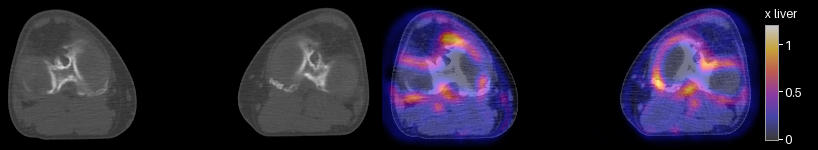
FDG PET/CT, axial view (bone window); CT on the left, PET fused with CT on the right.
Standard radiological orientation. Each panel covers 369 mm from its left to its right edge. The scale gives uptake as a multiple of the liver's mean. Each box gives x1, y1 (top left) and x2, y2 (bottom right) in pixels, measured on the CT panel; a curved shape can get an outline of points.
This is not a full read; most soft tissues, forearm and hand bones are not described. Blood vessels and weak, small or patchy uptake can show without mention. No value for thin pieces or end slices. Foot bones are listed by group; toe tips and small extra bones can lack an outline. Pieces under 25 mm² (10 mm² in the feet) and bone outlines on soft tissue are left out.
Knee region.
| Structure | Location | Uptake |
|---|---|---|
| right femur | x1=24 y1=69 x2=40 y2=82 | - |
| left tibia | x1=270 y1=35 x2=355 y2=93 | mean uptake 0.2 times the liver's away from the foci |
| right tibia | x1=21 y1=37 x2=107 y2=96 | mean uptake 0.2 times the liver's |
There is a focus of increased uptake in the right knee region, next to the right tibia (peak uptake 1.0 times the liver's mean), at x1=60 y1=34 x2=79 y2=43. There is a focus of increased uptake in the left tibia (peak uptake 1.0 times the liver's mean), at x1=272 y1=74 x2=279 y2=87. There is a focus of increased uptake in the left knee region, next to the left tibia (peak uptake 1.0 times the liver's mean), at x1=303 y1=86 x2=311 y2=93. Focal uptake in the left tibia, at x1=321 y1=62 x2=334 y2=65: peak uptake 0.9 times the liver's mean. Blood vessels and other physiologic uptake can look like this, as can disease.